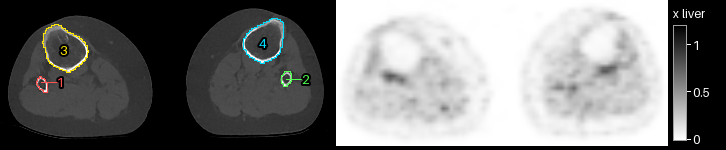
18F-FDG PET/CT, axial slice (bone window); CT on the left, PET in inverted gray scale on the right.
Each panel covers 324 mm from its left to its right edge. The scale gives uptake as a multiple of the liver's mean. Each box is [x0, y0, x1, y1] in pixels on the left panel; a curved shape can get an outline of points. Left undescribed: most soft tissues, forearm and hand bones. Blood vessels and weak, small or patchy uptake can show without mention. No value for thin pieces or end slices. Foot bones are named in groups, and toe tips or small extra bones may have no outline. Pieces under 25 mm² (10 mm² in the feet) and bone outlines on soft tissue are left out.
Lower legs.
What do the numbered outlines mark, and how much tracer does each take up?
1: right fibula
2: left fibula
3: right tibia, about 0.1 x liver
4: left tibia, about 0.1 x liver